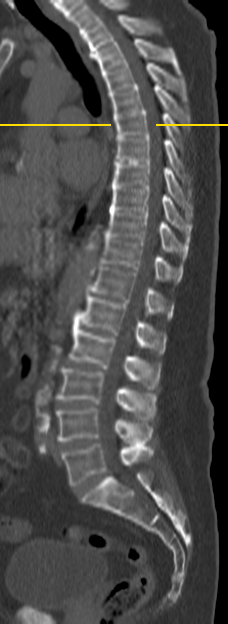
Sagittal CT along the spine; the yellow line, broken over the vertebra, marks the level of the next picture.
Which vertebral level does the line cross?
The line runs through the body of T6.
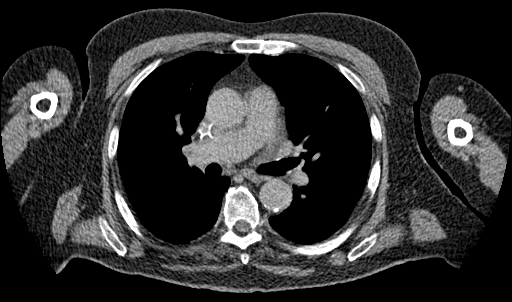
CT, axial slice, soft-tissue window.
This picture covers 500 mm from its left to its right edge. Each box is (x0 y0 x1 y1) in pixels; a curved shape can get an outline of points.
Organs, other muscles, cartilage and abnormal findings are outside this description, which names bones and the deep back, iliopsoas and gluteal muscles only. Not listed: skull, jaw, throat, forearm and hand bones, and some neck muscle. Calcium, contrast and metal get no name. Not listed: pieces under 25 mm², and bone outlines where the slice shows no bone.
| Structure | Location |
|---|---|
| part of T5 | (241 253 248 263) |
| T6 vertebra | (221 187 260 248) |
| left 4th rib | (340 66 364 91) |
| left 5th rib | (371 116 380 140) |
| left 6th rib | (368 162 379 197) |
| left 7th rib | outline 349,230 345,238 327,251 304,252 297,249 330,243 |
| right 4th rib | (126 61 159 94) |
| right 5th rib | (109 129 117 158) |
| right 6th rib | (117 193 140 235) |
| sternum | (232 40 264 52) |
| left humerus | (447 119 471 145) |
| right humerus | (31 92 57 118) |
| left scapula | (348 235 375 259) |
| right scapula | outline 101,220 107,224 124,246 124,254 118,253 106,239 100,226 |
| left deep back muscles | (251 244 285 265) |
| right deep back muscles | (203 244 237 265) |